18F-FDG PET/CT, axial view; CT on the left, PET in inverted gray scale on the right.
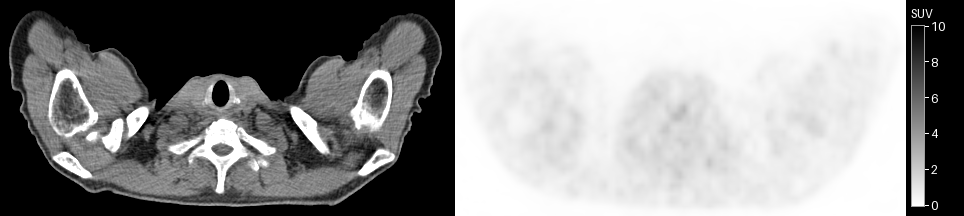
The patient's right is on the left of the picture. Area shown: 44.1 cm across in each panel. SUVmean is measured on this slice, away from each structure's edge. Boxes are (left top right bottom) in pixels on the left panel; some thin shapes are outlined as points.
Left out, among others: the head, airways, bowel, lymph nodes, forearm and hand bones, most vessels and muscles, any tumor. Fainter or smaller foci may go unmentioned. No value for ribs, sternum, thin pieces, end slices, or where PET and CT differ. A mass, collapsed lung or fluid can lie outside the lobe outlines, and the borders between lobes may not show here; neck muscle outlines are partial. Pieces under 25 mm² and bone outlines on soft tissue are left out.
The slice passes through the thoracic inlet.
Structures:
- Right lobe of the thyroid: (195 96 200 108)
- Left paraspinal muscles: (228 164 255 189); mean SUV 1.0
- Right paraspinal muscles: (186 160 215 186); mean SUV 1.2
- Left clavicle: outline 291,107 300,109 315,122 333,149 333,154 321,151 311,141 292,116; mean SUV 0.6
- Right clavicle: (125 107 148 136); mean SUV 0.5
- Left humerus: (351 68 391 134); mean SUV 0.8
- Right humerus: (48 68 97 136); mean SUV 0.8
- Left scapula: (359 149 393 175); mean SUV 0.5
- Right scapula: (86 120 124 151) and (54 152 90 177); mean SUV 1.1
- Vertebrae (parts of three levels): (206 119 236 133) and outline 226,131 235,131 248,155 239,156 228,165 222,180 222,192 217,192 219,170 216,165 207,156 189,158 189,154 205,144 206,136 and (249 159 258 169); mean SUV 1.6
- Right rib: (171 137 200 152)
- Left ribs: (242 131 273 153) and (258 151 266 164)